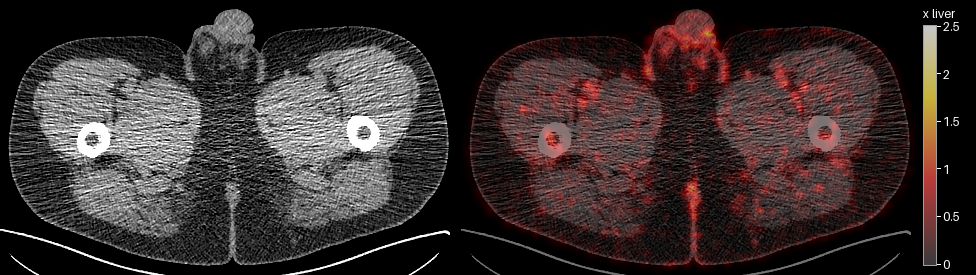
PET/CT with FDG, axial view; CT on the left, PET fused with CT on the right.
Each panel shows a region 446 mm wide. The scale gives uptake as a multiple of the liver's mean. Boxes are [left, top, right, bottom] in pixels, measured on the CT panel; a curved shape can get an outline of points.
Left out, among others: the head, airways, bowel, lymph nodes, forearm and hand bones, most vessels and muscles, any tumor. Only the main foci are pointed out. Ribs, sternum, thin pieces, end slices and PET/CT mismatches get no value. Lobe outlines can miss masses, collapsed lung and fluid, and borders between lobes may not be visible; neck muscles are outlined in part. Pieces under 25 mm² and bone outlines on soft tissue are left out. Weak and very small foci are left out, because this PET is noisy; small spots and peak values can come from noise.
Upper thighs.
| Structure | Location | Uptake |
|---|---|---|
| left gluteus maximus | [291, 162, 388, 223] | about 0.2 x liver |
| right gluteus maximus | [72, 172, 175, 232] | about 0.2 x liver |
| left femur | [346, 115, 379, 151] | about 0.3 x liver |
| right femur | [77, 122, 109, 157] | about 0.4 x liver |